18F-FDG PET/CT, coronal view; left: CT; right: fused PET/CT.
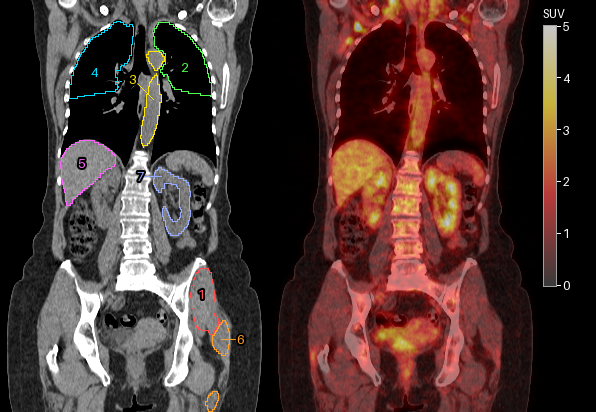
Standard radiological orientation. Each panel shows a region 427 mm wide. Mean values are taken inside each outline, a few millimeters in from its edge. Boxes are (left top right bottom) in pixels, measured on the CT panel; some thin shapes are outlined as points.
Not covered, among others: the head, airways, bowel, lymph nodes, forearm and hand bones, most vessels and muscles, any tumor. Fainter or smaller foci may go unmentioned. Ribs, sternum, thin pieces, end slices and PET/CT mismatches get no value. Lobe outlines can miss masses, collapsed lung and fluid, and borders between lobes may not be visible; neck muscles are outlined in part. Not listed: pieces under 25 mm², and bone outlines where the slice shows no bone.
The plane lies in the middle of the trunk.
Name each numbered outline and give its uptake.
1: left gluteus medius, SUVmean about 0.9
2: left upper lobe, SUVmean about 0.6
3: aorta, SUVmean about 2.1
4: right upper lobe, SUVmean about 0.5
5: liver, SUVmean about 2.8
6: left gluteus maximus, SUVmean about 0.9
7: left kidney, SUVmean about 3.2
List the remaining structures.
Right adrenal gland: (115 163 117 168)
Right kidney: (90 169 119 227); SUVmean about 3.2
Left lower lobe: (151 88 215 164); SUVmean about 0.6
Right lower lobe: (61 88 137 164); SUVmean about 0.6
Right middle lobe: (95 94 103 95) and (106 92 112 93)
Spleen: (165 150 213 186); SUVmean about 1.6
Left thyroid lobe: (149 0 151 10)
Pulmonary artery: (162 79 172 96)
Right gluteus maximus: (38 324 45 349) and (55 401 58 405)
Right gluteus medius: (41 270 74 344); SUVmean about 0.9
Right gluteus minimus: (66 309 79 340)
Left psoas: (150 193 169 259); SUVmean about 0.9
Left iliacus: (174 268 187 280)
Right psoas: (98 199 119 272); SUVmean about 0.9
Right iliopsoas: (75 273 100 293); SUVmean about 1.1
Left ilium, acetabulum and ischium: outline 198,257 204,260 204,265 193,273 187,290 186,325 192,335 192,344 186,360 187,372 178,383 168,387 165,385 165,376 173,364 174,346 176,345 180,323 179,316 174,312 170,304 172,294 174,288 181,285 188,278 191,268; SUVmean about 1.5
Right ilium, acetabulum and ischium: outline 63,260 70,262 70,269 75,275 79,286 87,294 97,294 98,296 98,308 92,325 98,352 98,362 109,378 109,383 106,385 102,383 101,376 90,368 87,360 81,355 73,340 74,331 82,314 82,303 73,277 63,267 60,267; SUVmean about 1.4
Sacrum: (116 275 173 302); SUVmean about 1.3
Left clavicle: (178 11 185 18)
Right clavicle: (100 6 107 14)
Right femur: (46 345 58 374) and (75 343 78 349)
Left humerus: (207 0 236 21); SUVmean about 0.6
Right humerus: (59 0 75 6); SUVmean about 0.6
Left scapula: (221 64 228 106) and (212 21 221 25) and (197 4 202 10); SUVmean about 1.3
Vertebrae (parts of 7 levels): (136 152 143 154) and (128 157 148 173) and (122 176 149 196) and (120 197 148 214) and (120 219 147 237) and (123 240 150 257) and (119 260 154 276); SUVmean about 2.4
Right ribs: (99 24 109 31) and (84 37 88 44) and (75 52 79 59) and (69 67 73 72) and (65 81 68 87) and (64 96 68 102) and (65 109 68 117) and (63 127 67 134) and (57 148 60 156) and (57 178 59 184)
Left ribs: (174 24 184 29) and (191 36 196 40) and (202 49 206 55) and (207 62 211 68) and (210 77 214 83) and (212 92 215 98) and (212 107 214 115) and (212 124 214 134) and (216 146 218 154) and (214 176 217 184) and (207 204 211 207)
On PET there is increased uptake at (158 178 162 184), (172 213 180 226) and (177 184 181 192), in or next to the left kidney (brightest of these: peak over SUV 5, where the scale ends). Increased uptake in or close to the right kidney lies at (106 178 111 184); peak over SUV 5, where the scale ends.
A focus of increased uptake lies in the lower neck or upper chest, right of the midline, at (83 22 89 31); peak over SUV 5, where the scale ends.